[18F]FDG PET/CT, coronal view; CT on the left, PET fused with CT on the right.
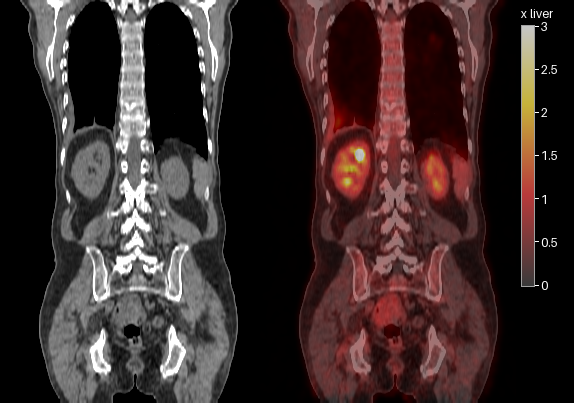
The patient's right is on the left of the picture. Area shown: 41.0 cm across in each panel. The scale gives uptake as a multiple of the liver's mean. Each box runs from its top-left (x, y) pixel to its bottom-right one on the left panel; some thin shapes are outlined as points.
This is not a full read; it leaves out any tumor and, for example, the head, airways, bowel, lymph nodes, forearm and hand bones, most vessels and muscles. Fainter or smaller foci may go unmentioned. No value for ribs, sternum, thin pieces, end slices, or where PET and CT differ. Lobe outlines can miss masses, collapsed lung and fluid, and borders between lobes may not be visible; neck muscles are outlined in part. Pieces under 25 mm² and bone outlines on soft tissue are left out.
The plane lies in the back part of the trunk.
Structures:
- Left kidney: (161, 156) to (189, 199); mean uptake 1.3 times the liver's
- Right kidney: (72, 141) to (109, 199); mean uptake 1.5 times the liver's
- Left lower lobe: (145, 19) to (207, 158); mean uptake 0.2 times the liver's
- Right lower lobe: (68, 37) to (120, 127); mean uptake 0.3 times the liver's
- Left upper lobe: (148, 3) to (193, 36); mean uptake 0.2 times the liver's
- Right upper lobe: (70, 0) to (117, 52); mean uptake 0.2 times the liver's
- Spleen: (193, 159) to (207, 196); mean uptake 0.8 times the liver's
- Left deep back muscles: (145, 216) to (170, 243); mean uptake 0.3 times the liver's
- Right deep back muscles: (108, 231) to (123, 246) and (112, 250) to (115, 255)
- Left gluteus maximus: (184, 291) to (226, 402); mean uptake 0.3 times the liver's
- Right gluteus maximus: (49, 281) to (84, 402); mean uptake 0.3 times the liver's
- Left gluteus medius: (183, 253) to (205, 318); mean uptake 0.3 times the liver's
- Right gluteus medius: (73, 253) to (92, 318); mean uptake 0.4 times the liver's
- Right psoas: (115, 172) to (117, 183)
- Left ilium: (167, 244) to (188, 299); mean uptake 0.6 times the liver's
- Left hip bone: (160, 325) to (185, 377); mean uptake 0.4 times the liver's
- Right ilium: (86, 247) to (107, 302); mean uptake 0.6 times the liver's
- Right hip bone: (90, 331) to (109, 374); mean uptake 0.4 times the liver's
- Sacrum: (108, 262) to (167, 296); mean uptake 0.5 times the liver's
- Left scapula: outline (189, 0) (196, 0) (197, 3) (203, 3) (204, 0) (216, 0) (207, 9) (210, 43) (213, 44) (217, 56) (214, 80) (212, 77) (211, 47) (208, 43) (208, 22) (205, 12) (200, 5) (193, 5)
- Right scapula: outline (47, 0) (75, 0) (75, 2) (67, 2) (66, 5) (61, 5) (60, 8) (58, 9) (58, 15) (56, 16) (56, 21) (55, 22) (55, 36) (52, 50) (52, 71) (53, 74) (51, 80) (50, 80) (48, 74) (48, 69) (46, 65) (46, 56) (48, 52) (48, 47) (52, 43) (53, 34) (55, 30) (55, 25) (54, 24) (55, 21) (55, 9) (53, 8) (52, 5) (49, 5)
- Vertebrae (parts of 15 levels): (121, 0) to (138, 5) and (134, 3) to (145, 11) and (118, 6) to (126, 15) and (121, 22) to (141, 40) and (121, 37) to (142, 52) and (122, 53) to (142, 68) and (121, 72) to (143, 83) and (120, 84) to (143, 102) and (120, 103) to (145, 118) and (119, 119) to (145, 136) and (119, 141) to (128, 152) and (140, 141) to (147, 149) and (121, 159) to (126, 171) and (140, 159) to (148, 171) and (119, 178) to (156, 211) and outline (122, 203) (125, 203) (126, 211) (120, 211) (119, 215) (113, 215) (112, 218) (108, 218) (108, 212) (116, 212) (117, 209) (121, 208) and (145, 203) to (150, 211) and (125, 209) to (146, 230) and (159, 209) to (164, 215) and (121, 225) to (124, 233) and (147, 225) to (150, 230) and (124, 231) to (143, 249) and outline (136, 247) (138, 247) (141, 253) (145, 253) (146, 256) (153, 256) (154, 261) (145, 261) (144, 258) (139, 258) (139, 256) (136, 255) (135, 258) (127, 261) (126, 265) (121, 265) (120, 256) (128, 256) (129, 253) (134, 253); mean uptake 0.7 times the liver's
- Right ribs: (109, 0) to (115, 8) and (67, 16) to (73, 27) and (118, 19) to (120, 27) and (63, 41) to (67, 52) and (61, 59) to (65, 68) and (62, 72) to (66, 83) and (64, 94) to (66, 108) and (62, 119) to (66, 133) and (61, 150) to (63, 165) and (67, 191) to (69, 202)
- Left ribs: (148, 3) to (154, 5) and (181, 6) to (191, 18) and (140, 19) to (145, 24) and (194, 28) to (199, 40) and (197, 47) to (202, 55) and (200, 62) to (204, 74) and (201, 84) to (205, 96) and (203, 109) to (207, 121) and (208, 141) to (211, 152) and (206, 187) to (208, 199)
On PET there is increased uptake at (84, 178) to (90, 183), (86, 166) to (94, 171) and (94, 150) to (104, 161), in or next to the right kidney (brightest of these: peak above 3 times the liver's mean, the top of the scale).